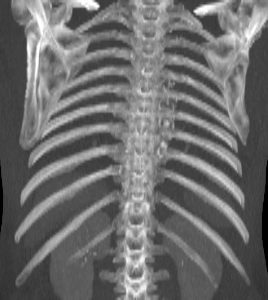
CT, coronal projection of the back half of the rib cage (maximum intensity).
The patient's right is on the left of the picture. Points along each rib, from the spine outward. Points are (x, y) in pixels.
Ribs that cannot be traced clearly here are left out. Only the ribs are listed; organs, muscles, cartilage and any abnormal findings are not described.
Right rib 1: (121, 9) (100, 13)
Left rib 1: (180, 13)
Right rib 2: (121, 19) (99, 22) (79, 30)
Left rib 2: (178, 25)
Right rib 3: (119, 35) (98, 36)
Left rib 3: (177, 41) (198, 49)
Right rib 4: (118, 51) (97, 55)
Left rib 4: (176, 59) (197, 66)
Right rib 5: (117, 69) (96, 74) (75, 82)
Left rib 5: (175, 76) (196, 84) (215, 96)
Right rib 6: (116, 87) (94, 91) (73, 99)
Left rib 6: (173, 94) (193, 101) (213, 112)
Right rib 7: (114, 106) (92, 109) (71, 116)
Left rib 7: (171, 111) (191, 119) (211, 129)
Right rib 8: (111, 128) (90, 129) (69, 137)
Left rib 8: (169, 133) (190, 137) (210, 147)
Right rib 9: (110, 150) (89, 154) (68, 164)
Left rib 9: (168, 153) (189, 159) (209, 171)
Right rib 10: (109, 170) (88, 180) (66, 192)
Left rib 10: (167, 173) (188, 182) (208, 196)
Right rib 11: (108, 199) (86, 213) (64, 232)
Left rib 11: (166, 200) (186, 214) (206, 229)
Right rib 12: (106, 231) (85, 248)
Left rib 12: (164, 230) (185, 247) (205, 268)